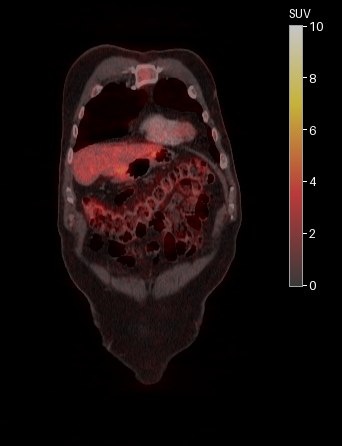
FDG PET/CT, coronal view; fused image.
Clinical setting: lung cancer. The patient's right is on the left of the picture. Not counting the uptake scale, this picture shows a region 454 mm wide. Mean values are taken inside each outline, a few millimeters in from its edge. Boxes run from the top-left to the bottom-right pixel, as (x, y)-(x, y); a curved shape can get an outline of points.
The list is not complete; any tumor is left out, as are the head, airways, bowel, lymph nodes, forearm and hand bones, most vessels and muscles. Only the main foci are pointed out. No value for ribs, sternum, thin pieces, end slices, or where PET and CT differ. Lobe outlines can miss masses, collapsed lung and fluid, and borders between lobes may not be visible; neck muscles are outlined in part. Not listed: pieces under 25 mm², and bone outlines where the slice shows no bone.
The plane lies in the front part of the trunk.
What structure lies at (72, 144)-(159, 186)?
Liver, SUVmean 2.6.
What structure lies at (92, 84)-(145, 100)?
Right upper lobe.
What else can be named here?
Left ribs: (211, 129)-(216, 141) and (221, 154)-(225, 160)
Myocardium: (179, 122)-(194, 140); SUVmean 1.6
Stomach: (112, 150)-(173, 183); SUVmean 1.3; in or next to it: peak SUV 4.7 in this picture
Left upper lobe: (154, 81)-(201, 113) and (208, 131)-(218, 160); SUVmean 0.5
Right ribs: (92, 88)-(94, 93) and (79, 107)-(83, 117) and (73, 126)-(77, 138) and (68, 148)-(71, 162)
Right ventricle: (141, 112)-(182, 145); SUVmean 1.2
Sternum: (134, 64)-(157, 87)
Right middle lobe: (74, 99)-(142, 151); SUVmean 0.3